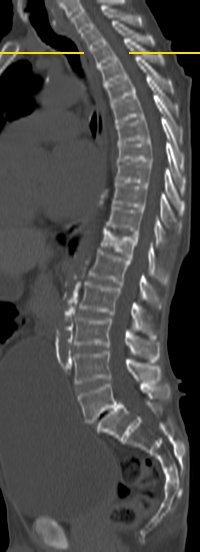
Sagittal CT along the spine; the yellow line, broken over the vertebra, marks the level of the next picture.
The line crosses the T3 vertebral body.
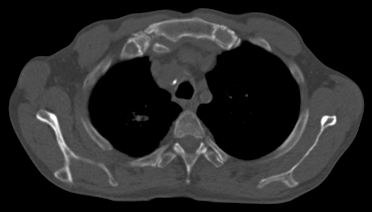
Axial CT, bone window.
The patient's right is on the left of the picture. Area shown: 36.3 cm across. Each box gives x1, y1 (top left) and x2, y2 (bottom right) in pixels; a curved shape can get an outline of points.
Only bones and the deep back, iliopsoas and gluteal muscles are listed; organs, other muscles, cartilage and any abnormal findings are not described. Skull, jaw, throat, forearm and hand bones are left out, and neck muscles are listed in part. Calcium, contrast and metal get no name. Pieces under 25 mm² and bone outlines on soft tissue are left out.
| Structure | Location |
|---|---|
| T3 vertebra | x1=174 y1=111 x2=204 y2=137 and x1=178 y1=151 x2=199 y2=172 |
| part of T4 | x1=195 y1=142 x2=222 y2=166 and x1=158 y1=153 x2=174 y2=166 and x1=174 y1=144 x2=184 y2=152 |
| left 1st rib | x1=221 y1=25 x2=240 y2=49 |
| left 2nd rib | x1=249 y1=37 x2=271 y2=50 |
| left 3rd rib | x1=291 y1=65 x2=304 y2=83 |
| left 4th rib | outline 306,110 307,120 296,143 284,154 272,158 277,154 275,150 289,137 298,119 and x1=206 y1=139 x2=228 y2=161 |
| right 1st rib | x1=120 y1=31 x2=147 y2=58 |
| right 2nd rib | x1=83 y1=61 x2=110 y2=89 |
| right 3rd rib | x1=83 y1=121 x2=111 y2=149 |
| right 4th rib | x1=131 y1=148 x2=164 y2=166 |
| sternum | x1=153 y1=18 x2=215 y2=41 |
| right clavicle | x1=152 y1=41 x2=169 y2=52 |
| left scapula | outline 323,115 334,115 336,121 321,132 315,145 298,164 299,168 294,169 293,176 298,183 289,186 280,180 273,180 258,186 262,178 287,171 304,155 317,136 |
| right scapula | outline 41,109 56,115 63,137 75,153 103,163 119,185 114,188 111,185 102,167 84,160 81,165 75,158 69,162 71,181 56,177 54,172 62,166 63,157 52,128 36,117 |
| left deep back muscles | x1=194 y1=159 x2=225 y2=183 |
| right deep back muscles | x1=152 y1=159 x2=184 y2=181 |